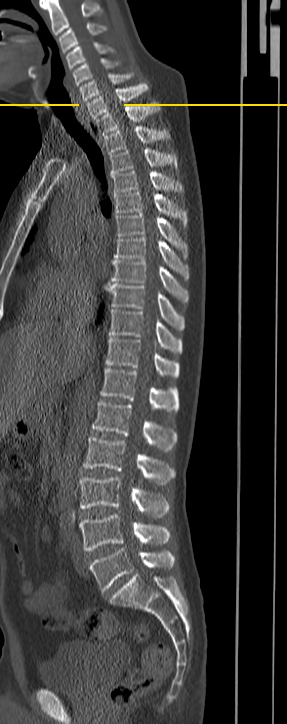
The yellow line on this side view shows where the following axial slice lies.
The slice is at C7.
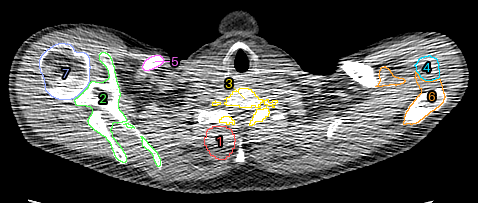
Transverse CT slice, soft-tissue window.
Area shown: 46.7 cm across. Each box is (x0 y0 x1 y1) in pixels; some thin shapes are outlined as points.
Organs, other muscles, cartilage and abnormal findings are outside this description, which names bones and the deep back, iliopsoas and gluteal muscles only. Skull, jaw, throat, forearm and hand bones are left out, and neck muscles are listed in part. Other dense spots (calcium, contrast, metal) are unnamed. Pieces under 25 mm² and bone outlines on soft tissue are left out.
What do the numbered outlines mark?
1: right paraspinal muscles (part)
2: right scapula
3: C7
4: left humerus
5: right clavicle
6: left scapula
7: right humerus
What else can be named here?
Part of T1: (198 111 228 122) and (236 149 243 161) and (273 114 282 119)
Left clavicle: (342 61 379 86)
Left paraspinal muscles (part): (250 123 278 158)